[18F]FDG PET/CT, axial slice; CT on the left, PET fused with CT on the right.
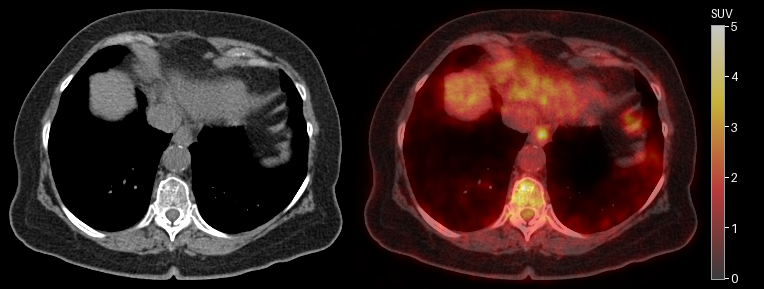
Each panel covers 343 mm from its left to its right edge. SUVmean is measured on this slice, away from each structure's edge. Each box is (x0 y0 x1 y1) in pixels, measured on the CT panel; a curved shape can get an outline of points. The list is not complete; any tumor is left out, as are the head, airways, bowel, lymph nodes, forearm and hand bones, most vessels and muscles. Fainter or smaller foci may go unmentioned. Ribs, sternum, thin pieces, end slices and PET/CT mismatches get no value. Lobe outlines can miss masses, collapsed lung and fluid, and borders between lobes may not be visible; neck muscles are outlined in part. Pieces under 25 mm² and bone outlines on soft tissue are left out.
Lower chest and upper abdomen.
| Structure | Location | Uptake |
|---|---|---|
| liver | (90 73 132 118) | SUVmean 2.5 |
| left lower lobe | (190 109 308 232) | SUVmean 0.5 |
| right lower lobe | (48 79 171 231) | SUVmean 0.5 |
| right middle lobe | outline 109,47 123,47 126,52 104,71 92,72 87,78 70,83 88,59 | - |
| left upper lobe | (281 72 301 108) | - |
| myocardium | (218 92 254 121) | - |
| right ventricle | (185 81 243 111) | SUVmean 1.9 |
| aorta | (162 145 191 171) | SUVmean 1.4 |
| inferior vena cava | (147 105 178 132) | SUVmean 1.5 |
| left deep back muscles | (176 230 226 252) | SUVmean 1.0 |
| right deep back muscles | (118 229 166 249) | SUVmean 0.9 |
| vertebrae (parts of two levels) | (155 178 191 223) and (158 221 186 240) | SUVmean 3.2 |
| right ribs | (61 76 71 91) and (42 124 49 149) and (137 205 156 227) and (64 209 104 237) | - |
| left ribs | (296 84 305 100) and (307 122 311 137) and (286 176 308 211) and (190 205 224 235) | - |